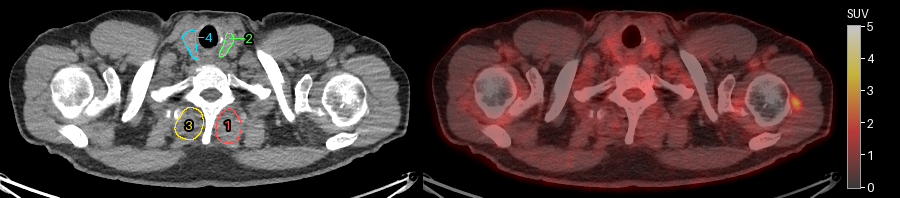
PET/CT with FDG, axial slice; CT on the left, PET fused with CT on the right.
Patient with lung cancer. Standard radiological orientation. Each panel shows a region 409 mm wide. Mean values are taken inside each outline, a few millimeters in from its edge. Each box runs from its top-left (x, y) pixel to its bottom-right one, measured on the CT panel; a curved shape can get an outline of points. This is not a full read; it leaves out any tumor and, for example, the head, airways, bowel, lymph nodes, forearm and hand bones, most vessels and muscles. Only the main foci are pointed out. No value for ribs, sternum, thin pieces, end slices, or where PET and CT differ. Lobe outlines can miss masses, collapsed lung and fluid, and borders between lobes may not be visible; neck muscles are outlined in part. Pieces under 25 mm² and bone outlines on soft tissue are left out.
Level of the thoracic inlet.
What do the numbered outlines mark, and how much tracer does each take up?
1: left deep back muscles, SUVmean 1.0
2: left thyroid lobe
3: right deep back muscles, SUVmean 1.0
4: right thyroid lobe
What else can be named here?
Left clavicle: outline (261, 52) (269, 56) (279, 70) (286, 103) (297, 116) (294, 121) (290, 121) (281, 108) (259, 56); SUVmean 0.5
Right clavicle: (121, 62) to (152, 121); SUVmean 0.5
Left humerus: (321, 74) to (367, 126); SUVmean 0.3
Right humerus: (51, 66) to (93, 119); SUVmean 0.4
Left scapula: (294, 76) to (328, 119) and (327, 132) to (356, 149); SUVmean 0.9
Right scapula: (82, 70) to (121, 115) and (60, 124) to (87, 146); SUVmean 0.9
Vertebrae (parts of two levels): outline (212, 70) (220, 71) (226, 77) (234, 99) (217, 112) (209, 140) (204, 142) (204, 111) (192, 101) (184, 100) (183, 96) (193, 88) (196, 77) and (175, 111) to (180, 116); SUVmean 1.2
Right rib: outline (188, 79) (190, 79) (188, 86) (165, 99) (159, 101) (152, 96) (154, 91) (173, 87)
Left rib: (231, 77) to (269, 98)
A focus of increased uptake lies in the left arm or shoulder, at (370, 99) to (375, 106); peak SUV 2.9 in this picture.